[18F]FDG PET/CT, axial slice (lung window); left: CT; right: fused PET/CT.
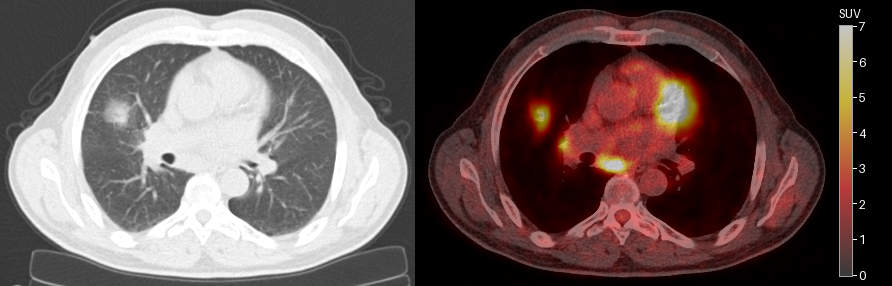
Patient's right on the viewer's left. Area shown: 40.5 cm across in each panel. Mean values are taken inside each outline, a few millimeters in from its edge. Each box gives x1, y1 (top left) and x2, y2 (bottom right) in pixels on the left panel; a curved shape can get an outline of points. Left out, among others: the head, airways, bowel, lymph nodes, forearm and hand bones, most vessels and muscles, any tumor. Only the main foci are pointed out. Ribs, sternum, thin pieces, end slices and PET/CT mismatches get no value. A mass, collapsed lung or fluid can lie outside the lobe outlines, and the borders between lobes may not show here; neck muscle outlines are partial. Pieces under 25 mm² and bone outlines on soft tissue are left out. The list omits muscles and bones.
The slice passes through the chest.
[{"structure": "left lower lobe", "location": "x1=228 y1=144 x2=336 y2=236", "uptake": "SUVmean about 0.5"}, {"structure": "right lower lobe", "location": "x1=83 y1=152 x2=184 y2=233", "uptake": "SUVmean about 0.5"}, {"structure": "right middle lobe", "location": "outline 95,91 97,95 106,97 102,116 115,144 134,131 137,117 143,118 128,150 115,148 104,133 100,117 94,117 89,111"}, {"structure": "left upper lobe", "location": "outline 251,44 270,47 317,81 333,112 336,143 320,150 303,151 278,162 269,148 279,141 286,124 287,91 271,73 246,65 220,48", "uptake": "SUVmean about 0.5"}, {"structure": "right upper lobe", "location": "x1=97 y1=43 x2=210 y2=119 and x1=81 y1=112 x2=132 y2=159", "uptake": "SUVmean about 0.5"}, {"structure": "left atrium", "location": "x1=204 y1=129 x2=231 y2=150"}, {"structure": "right atrium", "location": "x1=168 y1=75 x2=185 y2=103"}, {"structure": "aorta", "location": "x1=178 y1=86 x2=214 y2=119 and x1=221 y1=169 x2=248 y2=196", "uptake": "SUVmean about 1.9"}, {"structure": "main pulmonary artery", "location": "x1=201 y1=60 x2=250 y2=105", "uptake": "SUVmean about 2.7"}, {"structure": "pulmonary artery", "location": "x1=149 y1=134 x2=190 y2=154 and x1=264 y1=161 x2=273 y2=170", "uptake": "SUVmean about 1.8"}]
Focal uptake in the chest, near the midline, at x1=177 y1=153 x2=210 y2=174: peak over SUV 7, where the scale ends. Focal uptake in the right lung field, at x1=112 y1=104 x2=131 y2=131: peak SUV 6.3 in this picture. Focal uptake in the chest, right of the midline, next to the pulmonary artery, at x1=139 y1=136 x2=149 y2=152: peak SUV 5.6 in this picture.